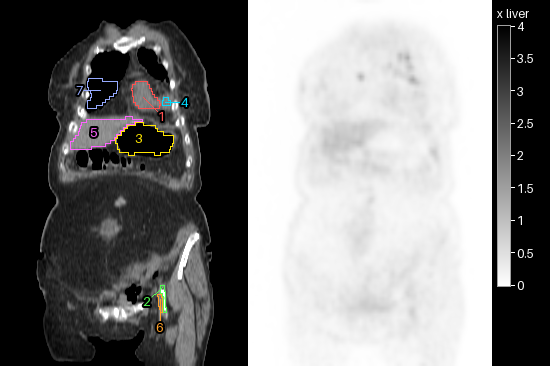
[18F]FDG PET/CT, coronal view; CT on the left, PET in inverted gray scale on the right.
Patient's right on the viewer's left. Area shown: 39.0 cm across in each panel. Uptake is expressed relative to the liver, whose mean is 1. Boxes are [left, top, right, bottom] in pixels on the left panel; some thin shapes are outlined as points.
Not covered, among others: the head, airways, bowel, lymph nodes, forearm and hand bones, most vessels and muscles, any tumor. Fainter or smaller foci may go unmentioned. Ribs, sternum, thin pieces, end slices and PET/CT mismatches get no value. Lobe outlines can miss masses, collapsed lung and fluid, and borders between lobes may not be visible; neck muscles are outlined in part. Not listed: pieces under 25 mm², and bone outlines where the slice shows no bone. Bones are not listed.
The plane lies in the front part of the trunk.
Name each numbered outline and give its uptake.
1: right ventricle, mean uptake 0.6 times the liver's
2: left external iliac or femoral artery
3: stomach, mean uptake 0.3 times the liver's
4: myocardium
5: liver, here 0.8 times the whole liver's mean
6: left femoral vein
7: right middle lobe, mean uptake 0.3 times the liver's
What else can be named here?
Left upper lobe: [138, 50, 165, 80]
Right upper lobe: [90, 53, 127, 80]; mean uptake 0.3 times the liver's
Left gluteus medius: [192, 253, 203, 284]
Left gluteus minimus: [185, 250, 195, 290]
Left iliopsoas: [166, 257, 183, 312]; mean uptake 0.3 times the liver's